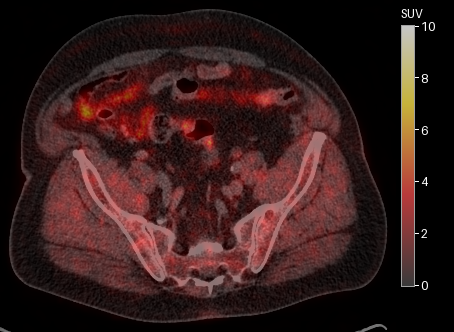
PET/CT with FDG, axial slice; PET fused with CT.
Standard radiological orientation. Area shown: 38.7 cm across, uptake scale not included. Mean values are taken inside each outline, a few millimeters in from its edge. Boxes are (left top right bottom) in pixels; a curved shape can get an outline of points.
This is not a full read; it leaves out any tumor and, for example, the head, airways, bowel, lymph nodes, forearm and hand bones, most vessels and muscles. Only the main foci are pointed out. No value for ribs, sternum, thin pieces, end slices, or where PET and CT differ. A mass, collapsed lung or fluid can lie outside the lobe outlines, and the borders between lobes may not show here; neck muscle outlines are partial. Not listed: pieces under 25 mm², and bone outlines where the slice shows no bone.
Pelvic level.
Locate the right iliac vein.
At (155 172 169 190).
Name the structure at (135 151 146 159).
Right iliac artery.
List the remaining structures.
Right deep back muscles: (183 285 205 294)
Right iliopsoas: (90 151 152 211); SUVmean about 1.8
Left iliac vein: (229 180 242 194)
Left gluteus maximus: (263 235 346 284); SUVmean about 1.2
Sacrum: (147 211 257 285) and (193 275 223 293); SUVmean about 1.8
Left gluteus minimus: outline 324,145 328,148 329,156 319,187 308,204 295,210 294,206 314,177; SUVmean about 1.6
Right gluteus maximus: (46 246 152 293); SUVmean about 1.1
Right ilium: outline 80,149 99,172 108,193 126,211 145,218 148,223 146,231 163,272 160,281 144,267 117,221 87,190 80,161 73,156 73,151; SUVmean about 2.2
Right gluteus minimus: outline 70,163 79,169 86,190 108,215 111,225 90,213 83,204 67,176; SUVmean about 1.4
Right gluteus medius: (44 172 129 254); SUVmean about 1.6
Left iliac artery: (230 161 239 173)
Left gluteus medius: (277 152 351 248); SUVmean about 1.5
Left ilium: outline 315,132 322,132 325,139 320,145 313,177 296,204 286,212 265,264 255,273 250,268 250,245 258,220 255,209 274,203 289,191; SUVmean about 2.2
Left iliopsoas: (238 134 311 202); SUVmean about 1.8
Left deep back muscles: (223 283 232 291)
There is also increased uptake at (79 103 93 118) and (123 92 131 98) (brightest of these: peak SUV 6.5 in this picture), outside the named organs.